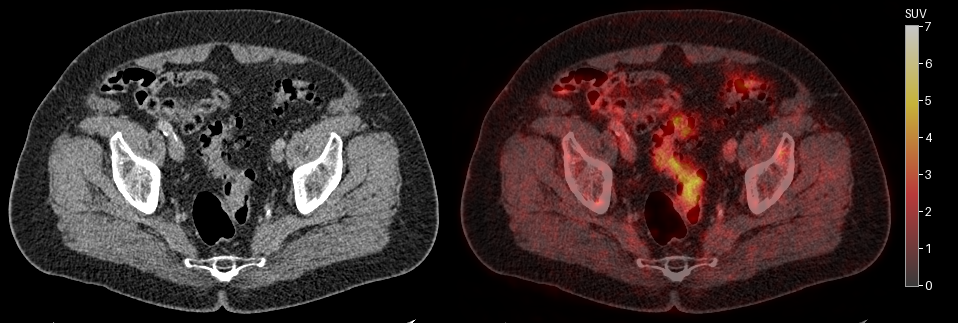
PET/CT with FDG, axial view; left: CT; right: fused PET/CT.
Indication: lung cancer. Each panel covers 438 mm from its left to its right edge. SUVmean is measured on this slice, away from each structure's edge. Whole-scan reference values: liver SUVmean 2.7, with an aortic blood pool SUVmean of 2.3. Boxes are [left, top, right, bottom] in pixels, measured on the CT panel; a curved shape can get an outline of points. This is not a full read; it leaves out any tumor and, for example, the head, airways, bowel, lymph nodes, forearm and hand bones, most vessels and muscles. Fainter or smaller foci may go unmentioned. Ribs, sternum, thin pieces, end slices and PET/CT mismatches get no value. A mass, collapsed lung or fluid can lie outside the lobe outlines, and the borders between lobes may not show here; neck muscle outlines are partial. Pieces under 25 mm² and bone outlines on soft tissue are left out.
Pelvic level.
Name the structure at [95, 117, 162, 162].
Right iliopsoas, SUVmean about 0.9.
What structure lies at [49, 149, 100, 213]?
Right gluteus medius, SUVmean about 0.9.
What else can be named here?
Sacrum: [185, 256, 264, 281]; SUVmean about 0.5
Left gluteus minimus: outline 357,139 370,143 361,178 341,198 326,205 348,172 348,148 352,140; SUVmean about 1.0
Left ilium: [292, 133, 342, 213]; SUVmean about 1.3
Left gluteus medius: [320, 142, 394, 221]; SUVmean about 1.0
Left iliac vein: [271, 145, 284, 161]
Left iliac artery: [275, 139, 285, 147]
Right gluteus maximus: [57, 208, 185, 279]; SUVmean about 0.8
Right iliac artery: [157, 120, 174, 135]
Right iliac vein: [168, 136, 184, 161]
Left iliopsoas: [286, 114, 353, 164]; SUVmean about 1.0
Right gluteus minimus: outline 88,142 96,146 103,172 127,205 104,195 84,173 81,146; SUVmean about 1.0
Left gluteus maximus: [263, 219, 387, 281]; SUVmean about 0.8
Right ilium: [111, 134, 159, 213]; SUVmean about 1.3
There is also increased uptake at [230, 176, 247, 198] and [219, 159, 226, 169] (brightest of these: peak SUV 5.0 in this picture), outside the named organs.